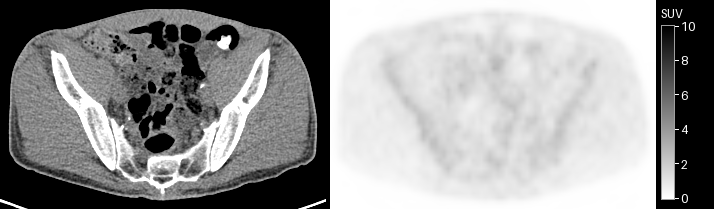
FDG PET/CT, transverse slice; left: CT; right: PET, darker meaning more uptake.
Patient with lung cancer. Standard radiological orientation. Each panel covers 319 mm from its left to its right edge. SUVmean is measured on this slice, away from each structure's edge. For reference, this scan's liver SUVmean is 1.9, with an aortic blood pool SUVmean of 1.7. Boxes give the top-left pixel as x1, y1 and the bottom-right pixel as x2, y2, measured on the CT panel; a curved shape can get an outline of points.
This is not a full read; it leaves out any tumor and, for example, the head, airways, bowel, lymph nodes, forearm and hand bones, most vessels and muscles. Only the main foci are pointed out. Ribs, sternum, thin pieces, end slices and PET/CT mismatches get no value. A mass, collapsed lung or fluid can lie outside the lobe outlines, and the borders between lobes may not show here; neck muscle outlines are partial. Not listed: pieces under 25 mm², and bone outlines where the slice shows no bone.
Pelvic level.
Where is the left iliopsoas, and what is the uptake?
At x1=206 y1=35 x2=265 y2=102; SUVmean about 1.2.
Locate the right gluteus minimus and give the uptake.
Outline 39,55 47,60 54,85 78,117 76,121 55,107 40,88 34,64; SUVmean about 0.9.
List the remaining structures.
Right deep back muscles: x1=142 y1=183 x2=153 y2=190
Right iliopsoas: x1=51 y1=37 x2=111 y2=101; SUVmean about 1.1
Right gluteus maximus: outline 29,137 50,138 78,151 113,172 122,184 116,187 34,158 26,147; SUVmean about 0.7
Left gluteus medius: x1=242 y1=60 x2=305 y2=145; SUVmean about 0.9
Left gluteus maximus: outline 294,131 301,132 302,142 292,158 251,168 227,181 211,182 240,155; SUVmean about 0.8
Right iliac vein: x1=112 y1=86 x2=125 y2=101
Right gluteus medius: x1=15 y1=65 x2=88 y2=147; SUVmean about 0.7
Left iliac artery: x1=200 y1=82 x2=208 y2=90
Sacrum: outline 112,122 122,127 120,132 133,153 131,161 138,173 146,172 150,157 182,156 195,147 203,139 204,130 214,124 209,169 194,181 180,179 173,182 163,192 145,179 130,181 117,169 117,143; SUVmean about 1.5
Left iliac vein: x1=200 y1=91 x2=213 y2=105
Right iliac artery: x1=114 y1=75 x2=121 y2=87
Left ilium: outline 266,50 269,51 269,61 265,90 246,116 234,149 219,169 212,170 210,156 221,114 246,83 256,59; SUVmean about 1.9
Left gluteus minimus: x1=251 y1=55 x2=287 y2=114; SUVmean about 1.1
Right ilium: outline 51,51 65,56 74,80 102,107 113,136 113,167 107,167 101,161 77,111 58,90; SUVmean about 1.9